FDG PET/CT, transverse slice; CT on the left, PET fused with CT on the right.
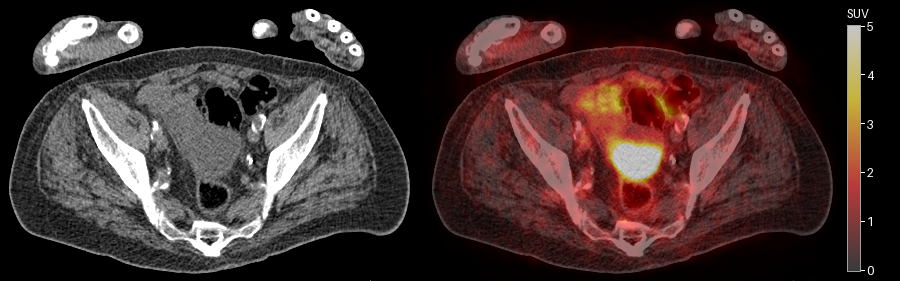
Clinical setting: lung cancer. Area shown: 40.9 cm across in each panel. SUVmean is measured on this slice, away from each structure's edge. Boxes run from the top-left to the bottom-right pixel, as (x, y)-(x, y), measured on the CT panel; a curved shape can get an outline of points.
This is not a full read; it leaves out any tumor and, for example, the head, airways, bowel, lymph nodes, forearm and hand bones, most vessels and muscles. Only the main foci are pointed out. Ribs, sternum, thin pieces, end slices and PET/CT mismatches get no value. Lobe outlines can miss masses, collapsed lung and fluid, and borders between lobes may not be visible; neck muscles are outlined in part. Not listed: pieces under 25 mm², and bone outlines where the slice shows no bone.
Pelvis.
[{"structure": "left iliac artery", "location": "(252, 113)-(265, 129)"}, {"structure": "right iliac artery", "location": "(151, 119)-(159, 140)"}, {"structure": "left external iliac vein", "location": "(248, 130)-(259, 141)"}, {"structure": "right external iliac vein", "location": "(157, 133)-(167, 149)"}, {"structure": "left gluteus maximus", "location": "outline (342, 192) (359, 193) (359, 201) (351, 208) (302, 221) (267, 240) (258, 238) (263, 230) (305, 202)", "uptake": "mean SUV 0.6"}, {"structure": "right gluteus maximus", "location": "outline (64, 190) (82, 193) (127, 213) (151, 227) (159, 235) (162, 245) (145, 245) (86, 220) (55, 200) (55, 193)", "uptake": "mean SUV 0.6"}, {"structure": "left gluteus medius", "location": "(292, 112)-(365, 198)", "uptake": "mean SUV 0.5"}, {"structure": "right gluteus medius", "location": "(48, 115)-(124, 200)", "uptake": "mean SUV 0.5"}, {"structure": "left gluteus minimus", "location": "outline (329, 104) (341, 105) (344, 110) (336, 137) (313, 168) (300, 172) (300, 165) (322, 138) (325, 110)", "uptake": "mean SUV 0.5"}, {"structure": "right gluteus minimus", "location": "outline (72, 105) (82, 113) (88, 134) (110, 164) (114, 177) (101, 172) (84, 155) (69, 118)", "uptake": "mean SUV 0.6"}, {"structure": "left iliopsoas muscle", "location": "(265, 85)-(317, 144)", "uptake": "mean SUV 0.7"}, {"structure": "right iliopsoas muscle", "location": "(91, 92)-(147, 148)", "uptake": "mean SUV 0.7"}, {"structure": "left iliac bone", "location": "outline (320, 93) (324, 93) (327, 101) (316, 140) (291, 177) (274, 193) (270, 208) (263, 217) (269, 155) (297, 131)", "uptake": "mean SUV 0.9"}, {"structure": "right iliac bone", "location": "outline (83, 99) (93, 105) (118, 138) (144, 156) (148, 183) (154, 189) (151, 193) (157, 210) (154, 220) (149, 218) (143, 201) (126, 185) (98, 148) (83, 109)", "uptake": "mean SUV 0.9"}, {"structure": "sacrum", "location": "outline (161, 212) (175, 229) (185, 233) (191, 231) (195, 221) (216, 222) (237, 230) (259, 218) (260, 225) (250, 237) (238, 235) (228, 241) (219, 254) (206, 255) (185, 238) (172, 240) (166, 237) (157, 226)", "uptake": "mean SUV 1.0"}]
Further areas of uptake in the abdomen or pelvis: (189, 143)-(237, 179); peak above the display maximum of SUV 5.